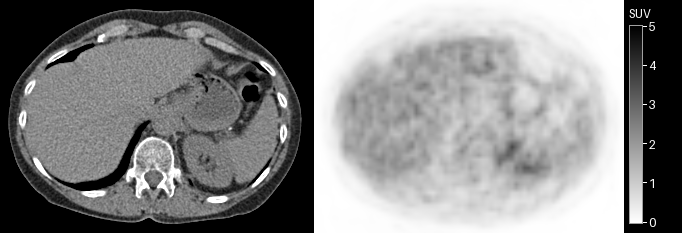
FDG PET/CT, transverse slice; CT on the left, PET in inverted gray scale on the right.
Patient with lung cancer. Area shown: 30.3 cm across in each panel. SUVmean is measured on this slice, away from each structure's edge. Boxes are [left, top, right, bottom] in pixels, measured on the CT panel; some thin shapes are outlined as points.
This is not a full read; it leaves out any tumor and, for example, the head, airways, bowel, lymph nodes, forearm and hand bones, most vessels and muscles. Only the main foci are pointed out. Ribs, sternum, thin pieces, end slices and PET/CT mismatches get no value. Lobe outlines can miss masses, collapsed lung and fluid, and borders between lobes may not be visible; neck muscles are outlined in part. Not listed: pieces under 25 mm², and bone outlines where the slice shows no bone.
Level of the lung bases and upper abdomen.
[{"structure": "left kidney", "location": "[184, 135, 230, 186]", "uptake": "SUVmean 2.2, above the liver"}, {"structure": "liver", "location": "[27, 37, 209, 182]", "uptake": "SUVmean 1.8"}, {"structure": "right lower lobe", "location": "outline 141,127 126,168 118,179 90,190 80,190 74,186 98,181 113,174 121,165 131,140 and [60, 49, 79, 60]"}, {"structure": "spleen", "location": "[216, 95, 278, 182]", "uptake": "SUVmean 1.5, below the liver"}, {"structure": "stomach", "location": "[174, 69, 241, 130]", "uptake": "SUVmean 1.4, below the liver"}, {"structure": "aorta", "location": "[153, 111, 178, 134]", "uptake": "SUVmean 1.3, below the liver"}, {"structure": "inferior vena cava", "location": "[134, 111, 138, 117]"}, {"structure": "left deep back muscles", "location": "[157, 191, 209, 214]", "uptake": "SUVmean 0.8"}, {"structure": "right deep back muscles", "location": "[99, 187, 149, 213]", "uptake": "SUVmean 0.8"}, {"structure": "vertebra", "location": "[133, 137, 173, 197]", "uptake": "SUVmean 1.4"}, {"structure": "right ribs", "location": "[48, 51, 66, 62] and [25, 80, 35, 93] and [19, 111, 26, 126] and [33, 157, 49, 177] and [127, 170, 133, 180] and [82, 191, 103, 196]"}, {"structure": "left ribs", "location": "[261, 61, 273, 74] and [278, 92, 286, 106] and [281, 124, 286, 142] and [253, 167, 269, 186] and [175, 170, 179, 178] and [208, 197, 227, 202]"}]